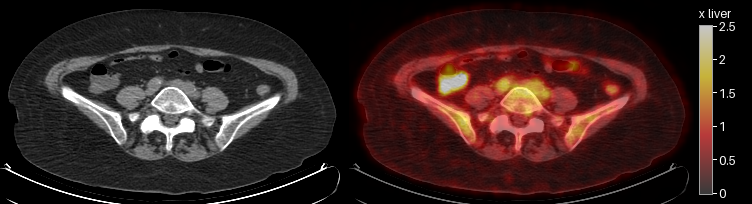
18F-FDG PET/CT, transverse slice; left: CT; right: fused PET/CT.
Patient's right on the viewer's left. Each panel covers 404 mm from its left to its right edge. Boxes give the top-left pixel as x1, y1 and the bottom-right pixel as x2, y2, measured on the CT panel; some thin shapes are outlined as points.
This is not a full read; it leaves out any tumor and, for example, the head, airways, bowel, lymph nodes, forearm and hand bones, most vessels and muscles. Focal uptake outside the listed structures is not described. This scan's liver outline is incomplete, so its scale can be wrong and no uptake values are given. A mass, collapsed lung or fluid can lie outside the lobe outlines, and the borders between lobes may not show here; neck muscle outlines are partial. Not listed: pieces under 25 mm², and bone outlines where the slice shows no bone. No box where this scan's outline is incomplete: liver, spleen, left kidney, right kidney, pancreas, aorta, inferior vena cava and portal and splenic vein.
Level of the iliac crests.
| Structure | Location |
|---|---|
| left common iliac artery | x1=187 y1=81 x2=198 y2=95 |
| right iliac artery | x1=149 y1=77 x2=161 y2=84 |
| left iliac vein | x1=168 y1=80 x2=194 y2=97 |
| right iliac vein | x1=146 y1=84 x2=159 y2=94 |
| left deep back muscles | x1=175 y1=136 x2=213 y2=160 |
| right deep back muscles | x1=128 y1=129 x2=164 y2=159 |
| left gluteus medius | x1=238 y1=120 x2=259 y2=135 |
| right gluteus medius | outline 78,106 85,107 96,114 103,121 106,130 103,131 100,129 81,113 |
| left psoas | x1=201 y1=88 x2=226 y2=110 |
| right psoas | x1=117 y1=86 x2=144 y2=107 |
| left ilium | outline 276,96 278,100 271,108 244,122 230,142 223,149 220,147 216,136 224,117 242,113 |
| right ilium | outline 64,88 118,114 125,140 118,143 97,114 63,95 |
| sacrum | x1=203 y1=118 x2=212 y2=124 and x1=130 y1=113 x2=137 y2=120 |
| vertebra | x1=151 y1=87 x2=198 y2=113 and outline 155,120 163,128 176,128 184,121 191,130 174,134 171,137 171,147 167,149 167,137 162,131 157,129 146,131 148,124 |